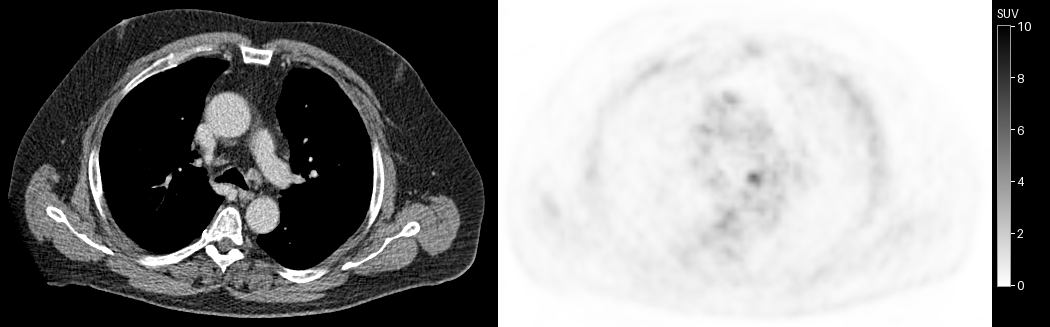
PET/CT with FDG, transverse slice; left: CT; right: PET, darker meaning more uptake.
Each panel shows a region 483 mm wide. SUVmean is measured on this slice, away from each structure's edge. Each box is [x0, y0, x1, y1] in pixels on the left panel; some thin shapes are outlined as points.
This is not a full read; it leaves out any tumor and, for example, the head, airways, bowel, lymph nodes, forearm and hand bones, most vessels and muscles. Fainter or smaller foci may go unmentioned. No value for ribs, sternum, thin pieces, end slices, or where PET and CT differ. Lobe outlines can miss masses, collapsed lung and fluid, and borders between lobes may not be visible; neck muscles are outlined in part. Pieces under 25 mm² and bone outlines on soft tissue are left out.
Thoracic level.
| Structure | Location | Uptake |
|---|---|---|
| lower lobe of the left lung | [257, 204, 347, 268] | mean SUV 0.5 |
| lower lobe of the right lung | outline 215,208 207,225 199,234 192,237 187,244 166,250 173,246 198,218 | - |
| upper lobe of the left lung | [277, 69, 373, 236] | mean SUV 0.6 |
| upper lobe of the right lung | [100, 58, 227, 251] | mean SUV 0.5 |
| aorta | [206, 92, 250, 136] and [246, 195, 279, 233] | mean SUV 1.5 |
| pulmonary artery | [251, 129, 290, 185] | mean SUV 1.4 |
| left paraspinal muscles | [229, 263, 268, 290] | mean SUV 0.8 |
| right paraspinal muscles | [177, 258, 217, 285] | mean SUV 0.8 |
| left scapula | outline 410,222 416,222 419,226 415,233 395,237 372,257 350,267 342,267 348,262 360,261 378,251 388,238 397,235 | - |
| right scapula | outline 49,206 59,209 76,231 111,252 89,244 72,232 64,222 51,217 47,212 | - |
| sternum | [242, 45, 271, 64] | - |
| vertebrae (parts of two levels) | [209, 208, 242, 244] and [208, 246, 216, 250] and [206, 249, 243, 270] | mean SUV 2.2 |
| right ribs | outline 171,55 176,65 151,74 130,90 123,91 135,77 151,68 157,61 and [89, 154, 103, 216] and outline 204,231 207,232 207,243 185,257 169,263 143,262 146,258 170,255 193,245 200,240 | - |
| left ribs | [368, 148, 382, 227] and [280, 268, 322, 282] | - |
A focus of increased uptake lies in the chest, left of the midline, next to the pulmonary artery, at [251, 173, 261, 183]; SUV up to 5.8 here.